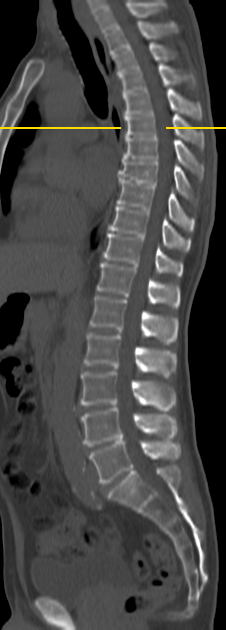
Sagittal CT along the spine; the yellow line, broken over the vertebra, marks the level of the next picture.
Level: T6.
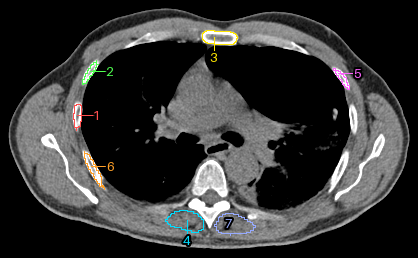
Axial CT, soft-tissue window.
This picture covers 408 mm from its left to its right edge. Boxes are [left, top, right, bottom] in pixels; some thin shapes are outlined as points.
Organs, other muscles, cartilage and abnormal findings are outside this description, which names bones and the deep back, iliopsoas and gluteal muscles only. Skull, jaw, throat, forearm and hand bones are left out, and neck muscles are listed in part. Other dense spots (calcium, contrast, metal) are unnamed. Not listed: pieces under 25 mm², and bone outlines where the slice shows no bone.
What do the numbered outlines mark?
1: right 5th rib
2: right 4th rib
3: sternum
4: right deep back muscles
5: left 4th rib
6: right 6th rib
7: left deep back muscles
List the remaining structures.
T6 vertebra: [193, 160, 226, 196] and outline 193,201 207,208 217,207 222,202 226,202 229,207 214,216 212,223 208,226 202,214 197,209 188,206
Left 3rd rib: [288, 42, 307, 53]
Left 5th rib: [350, 107, 357, 132]
Left 6th rib: [328, 153, 347, 192]
Left 7th rib: [242, 208, 261, 218]
Right 3rd rib: [125, 37, 143, 47]
Left scapula: outline 380,135 384,142 379,154 365,163 359,180 347,191 336,197 339,191 347,188 357,179 360,165 370,155 374,143
Right scapula: outline 46,134 54,137 66,159 71,177 79,185 88,189 97,202 93,202 68,177 60,153 42,142 42,137